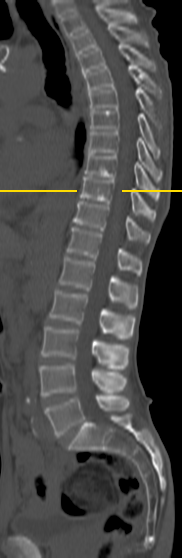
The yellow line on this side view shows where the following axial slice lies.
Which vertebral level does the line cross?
Level: T10.
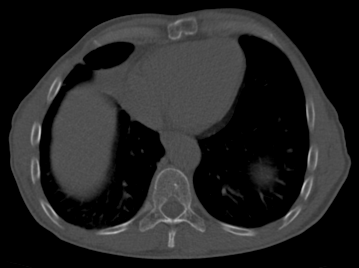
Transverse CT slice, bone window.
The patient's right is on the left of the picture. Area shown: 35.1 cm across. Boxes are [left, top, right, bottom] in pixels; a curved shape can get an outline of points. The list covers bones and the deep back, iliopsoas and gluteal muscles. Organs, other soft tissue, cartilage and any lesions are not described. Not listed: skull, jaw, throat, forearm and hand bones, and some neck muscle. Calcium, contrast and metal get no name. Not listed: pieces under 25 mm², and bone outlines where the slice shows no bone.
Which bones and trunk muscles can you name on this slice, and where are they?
Structures:
Part of T9: [168, 227, 175, 246]
T10: [139, 169, 204, 231]
Left rib 6: [307, 101, 313, 129]
Left rib 7: [308, 147, 316, 171]
Left rib 8: [300, 177, 312, 198]
Left rib 9: [280, 207, 299, 228]
Left rib 10: [220, 224, 253, 234]
Right rib 6: [47, 78, 60, 102]
Right rib 7: [31, 124, 39, 145]
Right rib 8: [31, 158, 39, 182]
Right rib 9: [41, 201, 60, 226]
Right rib 10: [99, 220, 132, 233] and [145, 203, 150, 211]
Sternum: [168, 18, 196, 39]
Left paraspinal muscles: [177, 227, 230, 249]
Right paraspinal muscles: [119, 227, 166, 246]